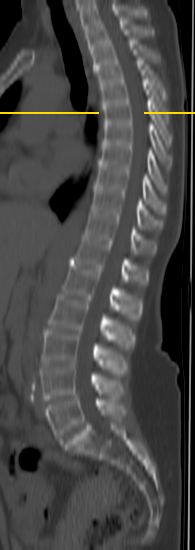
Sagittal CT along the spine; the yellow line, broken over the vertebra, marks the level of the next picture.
The slice is at T6.
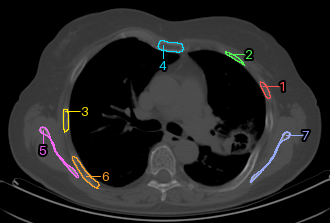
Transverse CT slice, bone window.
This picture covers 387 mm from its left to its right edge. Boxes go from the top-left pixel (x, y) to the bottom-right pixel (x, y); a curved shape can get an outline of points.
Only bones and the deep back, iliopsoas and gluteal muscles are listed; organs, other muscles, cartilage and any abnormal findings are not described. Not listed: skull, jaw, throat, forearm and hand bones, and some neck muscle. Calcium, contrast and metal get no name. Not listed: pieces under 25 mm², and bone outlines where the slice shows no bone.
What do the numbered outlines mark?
1: left rib 4
2: left rib 3
3: right rib 5
4: sternum
5: right scapula
6: right rib 6
7: left scapula
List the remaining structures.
Part of T5: (161, 192) to (165, 199)
T6: (150, 146) to (175, 175) and (148, 180) to (191, 191)
Left rib 5: (265, 114) to (272, 131)
Left rib 6: outline (255, 150) (258, 151) (257, 156) (250, 172) (234, 188) (215, 191) (201, 190) (192, 185) (191, 183) (194, 182) (210, 188) (227, 186) (242, 172)
Right rib 3: (115, 33) to (123, 38)
Right rib 4: (71, 58) to (85, 82)
Left paraspinal muscles: (168, 189) to (196, 203)
Right paraspinal muscles: (129, 188) to (159, 202)